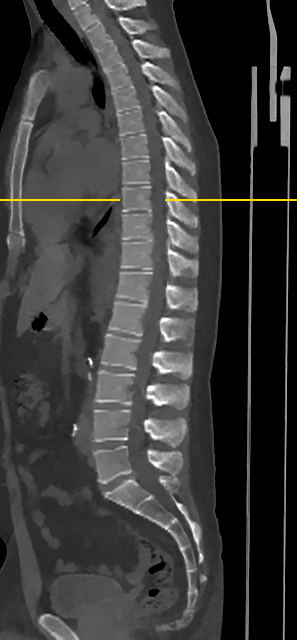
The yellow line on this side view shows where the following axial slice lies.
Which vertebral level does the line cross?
Level: T9.
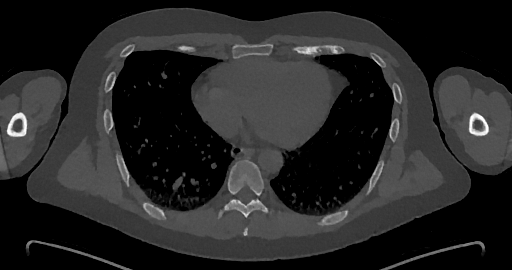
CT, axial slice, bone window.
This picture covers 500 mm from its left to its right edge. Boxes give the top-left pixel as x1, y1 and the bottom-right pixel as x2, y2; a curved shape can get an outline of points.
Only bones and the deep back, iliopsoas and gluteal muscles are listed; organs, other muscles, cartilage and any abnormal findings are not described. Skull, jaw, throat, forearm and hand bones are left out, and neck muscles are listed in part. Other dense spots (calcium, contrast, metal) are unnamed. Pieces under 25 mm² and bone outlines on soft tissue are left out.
The T9 vertebra is at x1=227 y1=160 x2=263 y2=193 and x1=226 y1=200 x2=264 y2=219. Left 4th rib at x1=334 y1=46 x2=344 y2=54. The left 5th rib is at x1=371 y1=53 x2=385 y2=66. Left 6th rib: x1=392 y1=82 x2=400 y2=103. Left 7th rib: x1=389 y1=119 x2=399 y2=141. Left 8th rib at x1=366 y1=161 x2=384 y2=194. Left 9th rib: x1=317 y1=210 x2=347 y2=225. Right 5th rib at x1=120 y1=44 x2=134 y2=57. Right 6th rib: x1=104 y1=72 x2=114 y2=92. Right 7th rib at x1=103 y1=109 x2=113 y2=134. Right 8th rib: x1=117 y1=153 x2=128 y2=186. Right 9th rib: x1=143 y1=203 x2=165 y2=218. The sternum is at x1=233 y1=44 x2=273 y2=57. The left humerus is at x1=470 y1=112 x2=490 y2=136. Right humerus: x1=6 y1=112 x2=26 y2=137. The left deep back muscles are at x1=251 y1=213 x2=303 y2=235. Right deep back muscles at x1=188 y1=212 x2=242 y2=234.